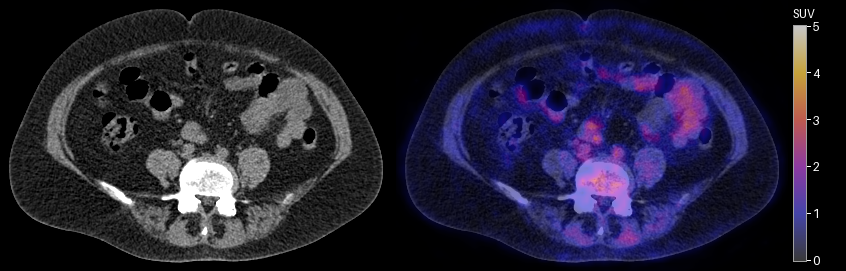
[18F]FDG PET/CT, axial view; CT on the left, PET fused with CT on the right.
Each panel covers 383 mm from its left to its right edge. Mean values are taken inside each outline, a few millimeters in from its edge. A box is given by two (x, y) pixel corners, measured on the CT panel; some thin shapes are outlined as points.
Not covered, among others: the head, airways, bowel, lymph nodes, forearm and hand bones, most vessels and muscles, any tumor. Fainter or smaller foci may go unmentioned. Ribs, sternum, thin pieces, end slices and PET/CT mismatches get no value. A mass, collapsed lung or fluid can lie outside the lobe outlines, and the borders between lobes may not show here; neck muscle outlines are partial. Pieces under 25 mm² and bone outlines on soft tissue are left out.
Lower abdomen, at the iliac crests.
[{"structure": "left iliac artery", "location": "(217, 148)-(230, 157)"}, {"structure": "right iliac artery", "location": "(183, 143)-(194, 151)"}, {"structure": "left iliac vein", "location": "(203, 152)-(220, 157)"}, {"structure": "right iliac vein", "location": "(181, 151)-(191, 159)"}, {"structure": "left deep back muscles", "location": "(212, 209)-(279, 245)", "uptake": "SUVmean 1.2"}, {"structure": "right deep back muscles", "location": "(135, 206)-(199, 245)", "uptake": "SUVmean 0.9"}, {"structure": "left psoas", "location": "(238, 148)-(268, 185)", "uptake": "SUVmean 1.3"}, {"structure": "right psoas", "location": "(149, 151)-(179, 180)", "uptake": "SUVmean 0.9"}, {"structure": "left ilium", "location": "(281, 194)-(293, 205)"}, {"structure": "right ilium", "location": "(98, 180)-(133, 205)"}, {"structure": "vertebrae (parts of two levels)", "location": "(161, 161)-(236, 214) and (186, 203)-(196, 211) and (218, 206)-(228, 214)", "uptake": "SUVmean 1.9"}]